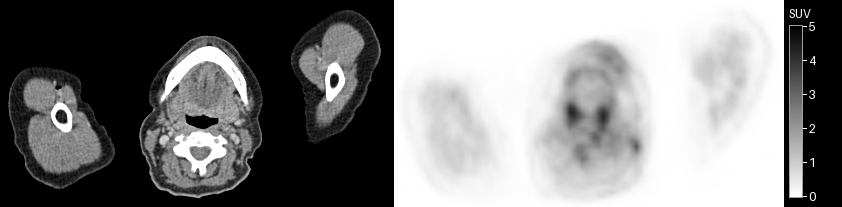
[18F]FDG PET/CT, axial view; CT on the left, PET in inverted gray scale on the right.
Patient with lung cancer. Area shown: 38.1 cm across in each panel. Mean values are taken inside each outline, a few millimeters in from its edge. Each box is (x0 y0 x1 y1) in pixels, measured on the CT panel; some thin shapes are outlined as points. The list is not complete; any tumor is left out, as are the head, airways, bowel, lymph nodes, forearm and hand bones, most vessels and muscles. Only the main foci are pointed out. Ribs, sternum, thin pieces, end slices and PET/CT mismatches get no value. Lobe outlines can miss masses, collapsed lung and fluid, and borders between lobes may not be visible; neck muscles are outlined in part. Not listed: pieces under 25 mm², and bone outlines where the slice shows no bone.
Level of the middle cervical spine.
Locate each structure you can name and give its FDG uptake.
Left humerus, (325 62 344 101), SUVmean 0.7. The right humerus is at (51 102 71 132), SUVmean 0.8. Cervical vertebra (174 134 226 174): SUVmean 2.3.
Focal uptake at the level of the middle of the neck, right of the midline, in front of the spine, at (174 105 185 121): peak SUV 4.2 in this picture. Focal uptake at the level of the middle of the neck, near the midline, in front of the spine, at (204 108 213 126): peak SUV 4.2 in this picture.